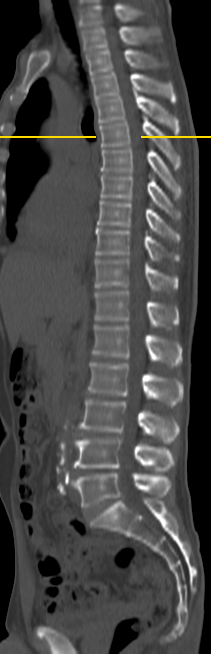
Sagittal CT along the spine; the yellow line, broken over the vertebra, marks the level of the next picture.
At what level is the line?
The line crosses the T6 vertebral body.
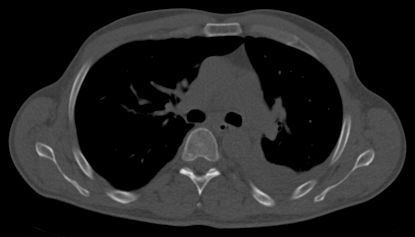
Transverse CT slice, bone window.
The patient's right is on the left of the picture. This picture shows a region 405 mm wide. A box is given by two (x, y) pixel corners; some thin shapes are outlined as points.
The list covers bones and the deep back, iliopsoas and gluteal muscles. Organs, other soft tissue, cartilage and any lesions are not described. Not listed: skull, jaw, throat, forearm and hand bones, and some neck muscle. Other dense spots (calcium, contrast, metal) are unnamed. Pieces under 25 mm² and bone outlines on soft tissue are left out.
T6 vertebra: (182, 127)-(218, 161) and outline (181, 169) (189, 170) (198, 176) (215, 170) (220, 174) (211, 177) (199, 194) (195, 182) (187, 175) (181, 174) (179, 172). Left 3rd rib: (291, 36)-(318, 58). Left 4th rib: outline (348, 116) (349, 134) (346, 143) (337, 160) (330, 164) (341, 137) (344, 119). Left 5th rib at (291, 181)-(315, 198). The left 6th rib is at (251, 184)-(272, 204). Right 4th rib at outline (87, 64) (89, 66) (75, 96) (72, 120) (70, 120) (68, 104) (70, 103) (71, 88) (81, 68). Right 5th rib at (74, 150)-(92, 178). The right 6th rib is at (107, 192)-(137, 203). Sternum at (204, 22)-(240, 35). Left scapula at outline (369, 149) (374, 153) (369, 164) (353, 170) (341, 182) (330, 189) (322, 200) (314, 202) (313, 200) (315, 196) (327, 187) (340, 181) (352, 169) (358, 156). Right scapula: outline (39, 142) (52, 149) (60, 169) (85, 189) (88, 192) (86, 195) (68, 181) (50, 159) (38, 154) (36, 144). The left deep back muscles are at (205, 179)-(243, 211). Right deep back muscles: (153, 176)-(195, 209).